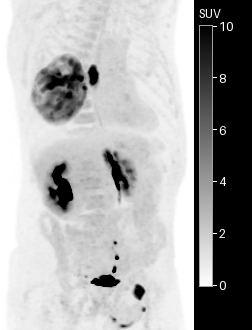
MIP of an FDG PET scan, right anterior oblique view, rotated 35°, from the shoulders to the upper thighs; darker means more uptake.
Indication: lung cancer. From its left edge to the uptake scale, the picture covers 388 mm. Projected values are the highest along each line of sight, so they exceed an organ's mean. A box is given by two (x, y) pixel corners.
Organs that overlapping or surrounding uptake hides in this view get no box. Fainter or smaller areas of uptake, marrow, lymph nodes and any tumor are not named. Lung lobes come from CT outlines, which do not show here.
[{"structure": "left kidney", "location": "(100, 155)-(149, 211)", "uptake": "peak above SUV 10, the top of the scale"}, {"structure": "right kidney", "location": "(41, 163)-(80, 219)", "uptake": "peak above SUV 10, the top of the scale"}, {"structure": "urinary bladder", "location": "(88, 271)-(124, 291)", "uptake": "peak above SUV 10, the top of the scale"}]
Increased uptake in the chest covers (29, 53)-(100, 125) (peak above SUV 10, the top of the scale). A focus of increased uptake lies in the region below the hip bones, near the midline, at (118, 323)-(130, 327); peak SUV 8.8 in this picture.
Further areas of uptake project over the abdomen or pelvis at (132, 283)-(145, 300), (111, 264)-(116, 273) and (114, 253)-(119, 259); highest among them: peak above SUV 10, the top of the scale.